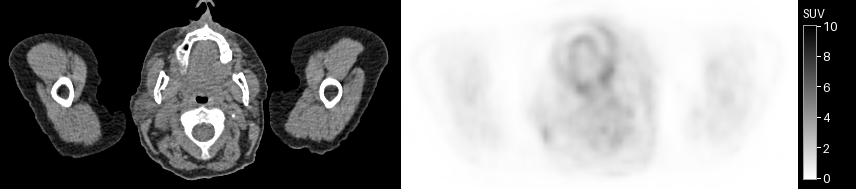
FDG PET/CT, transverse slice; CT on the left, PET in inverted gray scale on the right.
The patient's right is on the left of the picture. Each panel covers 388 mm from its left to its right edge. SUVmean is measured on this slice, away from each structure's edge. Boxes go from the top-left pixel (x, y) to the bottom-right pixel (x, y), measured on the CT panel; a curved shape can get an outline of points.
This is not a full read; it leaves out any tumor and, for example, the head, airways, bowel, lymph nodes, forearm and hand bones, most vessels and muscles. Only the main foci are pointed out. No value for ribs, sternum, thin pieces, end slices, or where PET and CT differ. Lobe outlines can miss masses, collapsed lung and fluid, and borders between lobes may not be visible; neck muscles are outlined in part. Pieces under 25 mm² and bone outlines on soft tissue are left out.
Level of the upper cervical spine.
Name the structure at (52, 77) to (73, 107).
Right humerus, SUVmean 1.2.
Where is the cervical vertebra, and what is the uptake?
Outline (199, 108) (218, 109) (223, 114) (222, 130) (206, 149) (208, 158) (203, 158) (203, 149) (195, 142) (209, 142) (215, 136) (215, 126) (211, 122) (196, 122) (189, 131) (190, 138) (181, 119) (186, 112); SUVmean 2.2.
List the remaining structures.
Left humerus: (319, 78) to (341, 108); SUVmean 1.1
Focal uptake at the level of the upper neck, near the midline, in front of the spine, at (196, 58) to (213, 89): peak SUV 4.5 in this picture. There is a focus of increased uptake at the level of the upper neck, right of the midline, in front of the spine (peak SUV 4.1 in this picture), at (171, 76) to (193, 100). Focal uptake at the level of the upper neck, near the midline, next to the spine, at (207, 99) to (214, 104): peak SUV 3.0 in this picture.